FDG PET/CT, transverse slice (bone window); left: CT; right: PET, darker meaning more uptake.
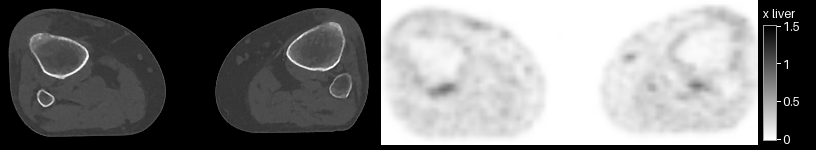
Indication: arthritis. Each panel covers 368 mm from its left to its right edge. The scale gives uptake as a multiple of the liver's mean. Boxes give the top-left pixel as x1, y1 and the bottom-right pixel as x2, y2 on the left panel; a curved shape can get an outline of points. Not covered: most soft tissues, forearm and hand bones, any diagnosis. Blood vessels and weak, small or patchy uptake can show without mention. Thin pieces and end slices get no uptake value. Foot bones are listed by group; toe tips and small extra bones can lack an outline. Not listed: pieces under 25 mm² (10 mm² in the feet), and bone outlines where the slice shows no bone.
Lower legs.
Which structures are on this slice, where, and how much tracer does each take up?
Structures:
Left fibula: x1=330 y1=73 x2=351 y2=97; mean uptake 0.1 times the liver's
Right fibula: x1=37 y1=89 x2=54 y2=106; mean uptake 0.2 times the liver's
Left tibia: x1=287 y1=21 x2=345 y2=71; mean uptake 0.1 times the liver's
Right tibia: x1=29 y1=32 x2=88 y2=79; mean uptake 0.1 times the liver's